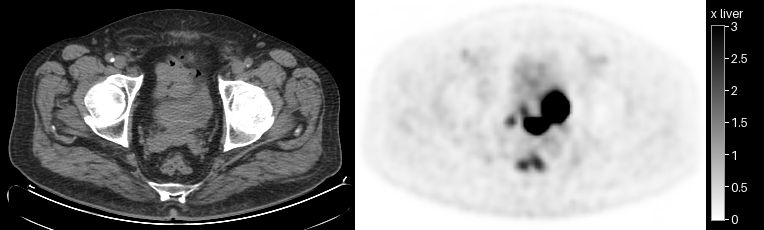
PET/CT with FDG, transverse slice; left: CT; right: PET, darker meaning more uptake.
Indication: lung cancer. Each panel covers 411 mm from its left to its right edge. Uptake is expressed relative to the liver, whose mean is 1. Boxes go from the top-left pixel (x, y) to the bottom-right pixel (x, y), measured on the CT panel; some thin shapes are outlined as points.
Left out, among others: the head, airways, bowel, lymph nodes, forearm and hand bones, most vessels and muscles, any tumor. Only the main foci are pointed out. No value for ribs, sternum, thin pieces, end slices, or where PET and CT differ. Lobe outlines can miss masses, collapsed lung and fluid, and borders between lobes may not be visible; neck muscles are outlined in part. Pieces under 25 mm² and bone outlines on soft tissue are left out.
Pelvis.
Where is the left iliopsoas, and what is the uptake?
At (243, 61) to (282, 83); mean uptake 0.3 times the liver's.
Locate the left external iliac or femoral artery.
At (244, 58) to (252, 67).
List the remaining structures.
Left ilium and acetabulum: (219, 79) to (272, 150); mean uptake 0.3 times the liver's
Left gluteus maximus: outline (312, 141) (317, 142) (319, 151) (316, 160) (307, 169) (250, 186) (223, 199) (199, 199) (200, 192) (211, 181) (242, 163) (266, 153) (293, 152); mean uptake 0.3 times the liver's
Left gluteus medius: outline (306, 96) (314, 101) (314, 123) (301, 144) (286, 148) (283, 143) (302, 133) (305, 128) (300, 105); mean uptake 0.3 times the liver's
Right external iliac or femoral artery: (105, 53) to (113, 61)
Right external iliac or femoral vein: (114, 56) to (125, 68)
Right gluteus medius: (36, 85) to (64, 139); mean uptake 0.4 times the liver's
Urinary bladder: (155, 85) to (212, 128); peak above 3 times the liver's mean, the top of the scale
Right gluteus minimus: (58, 93) to (84, 132)
Right femur: (83, 83) to (124, 121); mean uptake 0.3 times the liver's
Left gluteus minimus: (272, 84) to (296, 136); mean uptake 0.3 times the liver's
Left femur: (232, 90) to (272, 127); mean uptake 0.2 times the liver's
Right iliopsoas: (74, 57) to (105, 74); mean uptake 0.3 times the liver's
Right hip bone around the acetabulum: (86, 75) to (141, 146); mean uptake 0.4 times the liver's
Right gluteus maximus: (35, 139) to (147, 199); mean uptake 0.3 times the liver's
Left external iliac or femoral vein: (232, 61) to (243, 74)
Sacrum: (149, 183) to (199, 202); mean uptake 0.3 times the liver's
Increased uptake in or close to the urinary bladder lies at (154, 118) to (158, 123) and (166, 89) to (214, 135); brightest of these: peak above 3 times the liver's mean, the top of the scale.
There is increased uptake outside the named organs at (176, 158) to (186, 168) and (164, 162) to (173, 168) (highest among them: peak uptake 2.5 times the liver's mean).